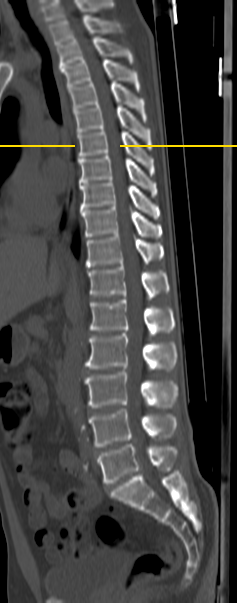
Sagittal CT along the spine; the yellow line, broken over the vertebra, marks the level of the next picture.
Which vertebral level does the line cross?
Level: T7.
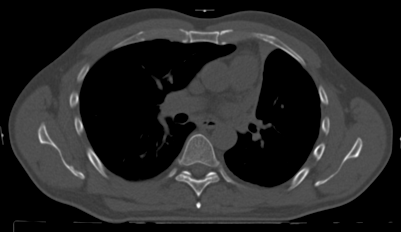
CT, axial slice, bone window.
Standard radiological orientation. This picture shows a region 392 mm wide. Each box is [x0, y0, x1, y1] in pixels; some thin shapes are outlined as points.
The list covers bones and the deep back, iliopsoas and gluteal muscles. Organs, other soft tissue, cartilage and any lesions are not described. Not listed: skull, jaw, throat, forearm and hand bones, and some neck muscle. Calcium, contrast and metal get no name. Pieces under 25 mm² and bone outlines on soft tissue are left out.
T7 at [180, 133, 216, 166] and [174, 175, 218, 195]. The left rib 3 is at [262, 34, 305, 66]. The left rib 4 is at [319, 87, 328, 104]. Left rib 5: [322, 117, 329, 135]. Left rib 6: [313, 143, 323, 161]. Left rib 7: [287, 168, 308, 190]. The left rib 8 is at [219, 165, 231, 181]. Right rib 3 at [113, 31, 143, 49]. The right rib 4 is at [78, 65, 87, 81]. The right rib 5 is at [70, 93, 77, 107]. The right rib 6 is at [75, 117, 83, 135]. Right rib 7: [88, 150, 107, 178]. Right rib 8: [169, 169, 175, 176]. Sternum: [188, 31, 219, 43]. The left scapula is at outline 358,138 362,142 359,154 347,159 328,180 315,185 317,181 327,178 337,170. Right scapula at outline 42,124 66,163 81,172 83,178 74,175 65,166 54,147 39,141 37,132. Left paraspinal muscles: [204, 185, 246, 207]. The right paraspinal muscles are at [153, 183, 192, 206].